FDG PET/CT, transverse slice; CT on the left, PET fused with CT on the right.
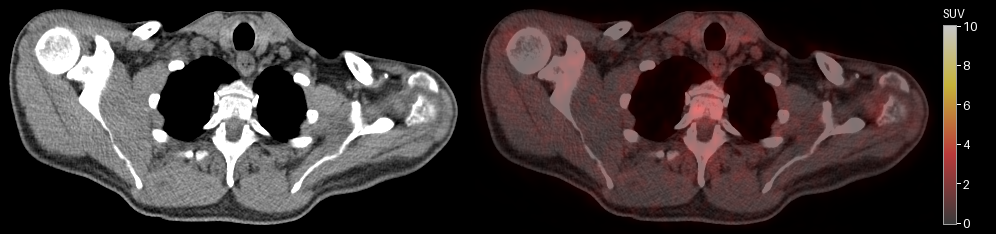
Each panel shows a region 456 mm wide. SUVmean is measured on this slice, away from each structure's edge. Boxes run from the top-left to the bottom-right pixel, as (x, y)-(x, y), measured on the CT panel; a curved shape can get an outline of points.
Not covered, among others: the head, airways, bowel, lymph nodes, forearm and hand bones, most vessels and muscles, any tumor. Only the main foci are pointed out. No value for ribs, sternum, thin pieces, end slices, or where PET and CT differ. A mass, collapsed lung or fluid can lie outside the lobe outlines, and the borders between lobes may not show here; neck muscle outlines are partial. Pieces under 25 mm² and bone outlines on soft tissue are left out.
The slice passes through the thoracic inlet.
On this slice:
- Upper lobe of the left lung: (255, 67)-(305, 139); mean SUV 0.5
- Upper lobe of the right lung: (160, 58)-(236, 139); mean SUV 0.4
- Left lobe of the thyroid: (256, 29)-(269, 54)
- Right lobe of the thyroid: (220, 25)-(233, 47)
- Left paraspinal muscles: (237, 146)-(268, 180); mean SUV 1.2
- Right paraspinal muscles: (195, 143)-(225, 183); mean SUV 1.1
- Left clavicle: (344, 52)-(376, 85); mean SUV 0.8
- Right clavicle: (134, 21)-(159, 39); mean SUV 0.5
- Left humerus: (406, 92)-(436, 125); mean SUV 0.8
- Right humerus: (35, 27)-(80, 74); mean SUV 0.6
- Left scapula: outline (353, 103) (360, 105) (366, 123) (387, 118) (394, 121) (393, 125) (385, 131) (351, 140) (339, 156) (315, 166) (293, 192) (301, 177) (321, 158) (338, 150) (351, 133) and (408, 73)-(436, 100); mean SUV 0.7
- Right scapula: outline (96, 34) (107, 41) (113, 55) (113, 70) (108, 79) (113, 86) (107, 86) (100, 97) (100, 115) (113, 135) (113, 142) (131, 162) (141, 183) (139, 187) (126, 169) (126, 162) (114, 150) (109, 132) (80, 103) (82, 84) (67, 76) (82, 55) (90, 56) (95, 52); mean SUV 1.1
- Vertebrae (parts of four levels): (218, 80)-(253, 97) and (217, 97)-(251, 119) and outline (221, 123) (225, 130) (223, 136) (231, 143) (240, 139) (244, 126) (259, 138) (246, 145) (234, 161) (231, 185) (228, 183) (228, 161) (212, 139) and (197, 152)-(203, 157); mean SUV 2.2
- Right ribs: (169, 61)-(183, 69) and (214, 94)-(218, 103) and (149, 95)-(159, 108) and (205, 114)-(218, 127) and (154, 130)-(167, 140) and (184, 152)-(192, 156)
- Left ribs: (294, 74)-(308, 85) and (252, 96)-(257, 105) and (308, 110)-(316, 122) and (250, 119)-(267, 134) and (291, 137)-(310, 146)